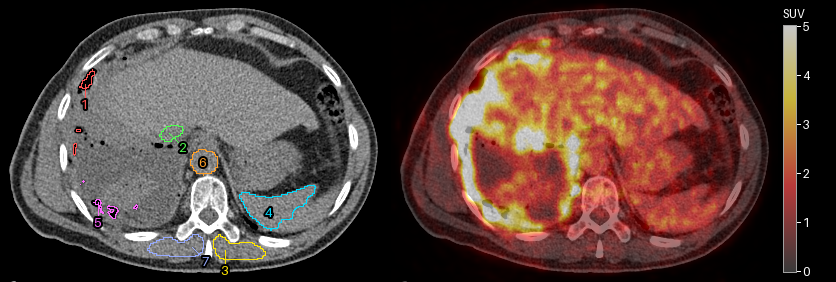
[18F]FDG PET/CT, axial view; CT on the left, PET fused with CT on the right.
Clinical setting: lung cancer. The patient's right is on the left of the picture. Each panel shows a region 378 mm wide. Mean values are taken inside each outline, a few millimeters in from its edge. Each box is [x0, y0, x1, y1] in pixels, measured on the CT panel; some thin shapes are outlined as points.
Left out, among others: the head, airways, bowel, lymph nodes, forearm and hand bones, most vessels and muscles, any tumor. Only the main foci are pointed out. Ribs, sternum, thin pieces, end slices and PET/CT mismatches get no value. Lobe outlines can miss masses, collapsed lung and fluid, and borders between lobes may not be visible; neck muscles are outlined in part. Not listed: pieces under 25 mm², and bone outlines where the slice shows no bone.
Lower chest and upper abdomen.
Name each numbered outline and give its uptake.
1: right middle lobe
2: inferior vena cava
3: left deep back muscles, SUVmean about 0.6
4: spleen, SUVmean about 1.8
5: right lower lobe
6: aorta, SUVmean about 2.0
7: right deep back muscles, SUVmean about 0.7
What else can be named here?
Liver: [87, 48, 315, 150] and [274, 190, 334, 234]; SUVmean about 2.2 outside the focus
Stomach: [230, 142, 300, 190]; SUVmean about 1.9
Vertebrae (parts of two levels): [176, 177, 238, 241] and [206, 240, 211, 256]; SUVmean about 1.8
Right ribs: [83, 49, 107, 69] and [59, 95, 69, 119] and [60, 145, 66, 169] and [72, 191, 100, 227] and [126, 233, 157, 239]
Left ribs: [324, 66, 339, 85] and [349, 125, 356, 148] and [331, 182, 349, 212] and [258, 237, 288, 246]
Increased uptake in the lower chest or upper abdomen, right of the midline covers [59, 69, 149, 228] (peak over SUV 5, where the scale ends). Focal uptake in the lower chest or upper abdomen, right of the midline, next to the spine, at [176, 184, 189, 197]: peak over SUV 5, where the scale ends. A focus of increased uptake lies in the liver, at [124, 126, 154, 150]; peak over SUV 5, where the scale ends. Focal uptake in the lower chest or upper abdomen, right of the midline, next to the inferior vena cava and the aorta, at [174, 133, 189, 175]: peak over SUV 5, where the scale ends. Focal uptake in the lower chest or upper abdomen, right of the midline, at [170, 202, 177, 215]: peak over SUV 5, where the scale ends.
There is increased uptake at [116, 52, 158, 66] (peak over SUV 5, where the scale ends).